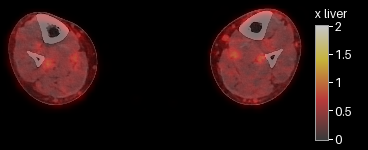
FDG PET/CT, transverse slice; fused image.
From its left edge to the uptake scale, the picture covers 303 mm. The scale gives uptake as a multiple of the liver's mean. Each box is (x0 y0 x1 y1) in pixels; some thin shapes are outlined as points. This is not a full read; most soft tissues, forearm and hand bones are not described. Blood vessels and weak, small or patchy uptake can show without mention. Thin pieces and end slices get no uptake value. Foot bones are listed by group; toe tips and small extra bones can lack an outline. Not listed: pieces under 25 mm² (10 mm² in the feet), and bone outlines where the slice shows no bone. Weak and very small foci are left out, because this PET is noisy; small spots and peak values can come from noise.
The slice passes through the lower legs.
On this slice:
Left fibula: (266 49 282 67)
Right fibula: (28 51 44 65)
Left tibia: (240 9 273 39); mean uptake 0.1 times the liver's
Right tibia: (36 13 67 44); mean uptake 0.2 times the liver's